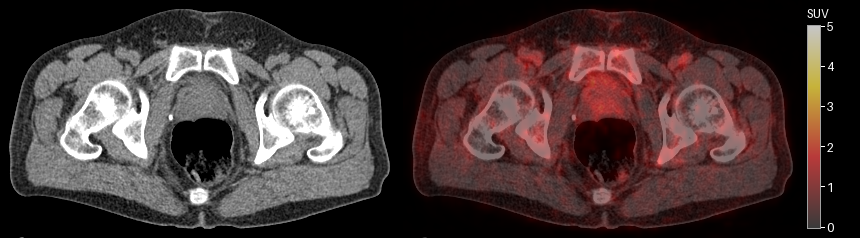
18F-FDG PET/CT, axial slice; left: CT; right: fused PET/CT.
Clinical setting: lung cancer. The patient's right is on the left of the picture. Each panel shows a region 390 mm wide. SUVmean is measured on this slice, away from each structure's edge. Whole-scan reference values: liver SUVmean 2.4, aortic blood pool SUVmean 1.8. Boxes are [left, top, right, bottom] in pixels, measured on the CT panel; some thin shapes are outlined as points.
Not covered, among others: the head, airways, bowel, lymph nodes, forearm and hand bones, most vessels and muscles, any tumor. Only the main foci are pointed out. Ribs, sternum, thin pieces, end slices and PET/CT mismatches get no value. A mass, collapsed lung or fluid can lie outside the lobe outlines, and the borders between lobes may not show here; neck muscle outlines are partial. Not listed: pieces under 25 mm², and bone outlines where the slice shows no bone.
The slice passes through the pelvis.
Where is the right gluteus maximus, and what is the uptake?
At [34, 155, 179, 214]; SUVmean 0.4.
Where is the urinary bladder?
At [191, 79, 204, 83].
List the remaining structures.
Left iliopsoas: [280, 58, 327, 98]; SUVmean 0.5
Right femoral vein: [127, 50, 139, 63]
Left gluteus maximus: [221, 156, 368, 215]; SUVmean 0.4
Right acetabulum and ischium: [114, 88, 148, 158]; SUVmean 1.0
Right femur: [60, 80, 130, 159]; SUVmean 0.5
Right femoral artery: [115, 47, 126, 57]
Left femoral artery: [278, 53, 288, 63]
Right pubic bone: [166, 45, 200, 81]; SUVmean 1.1
Left hip bone around the acetabulum: [254, 95, 293, 163]; SUVmean 0.8
Coccyx or lowest sacrum: [191, 188, 208, 203]
Right gluteus medius: [38, 124, 57, 147]; SUVmean 0.5
Left femoral vein: [264, 56, 277, 67]
Right iliopsoas: [86, 53, 120, 75]; SUVmean 0.6
Left femur: [272, 84, 343, 161]; SUVmean 0.5
Left pubic bone: [204, 48, 237, 83]; SUVmean 1.4